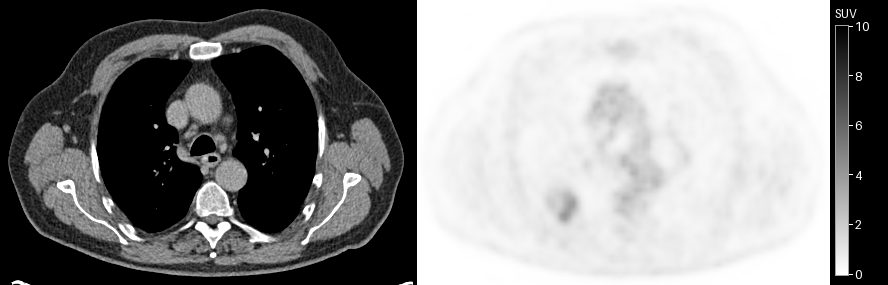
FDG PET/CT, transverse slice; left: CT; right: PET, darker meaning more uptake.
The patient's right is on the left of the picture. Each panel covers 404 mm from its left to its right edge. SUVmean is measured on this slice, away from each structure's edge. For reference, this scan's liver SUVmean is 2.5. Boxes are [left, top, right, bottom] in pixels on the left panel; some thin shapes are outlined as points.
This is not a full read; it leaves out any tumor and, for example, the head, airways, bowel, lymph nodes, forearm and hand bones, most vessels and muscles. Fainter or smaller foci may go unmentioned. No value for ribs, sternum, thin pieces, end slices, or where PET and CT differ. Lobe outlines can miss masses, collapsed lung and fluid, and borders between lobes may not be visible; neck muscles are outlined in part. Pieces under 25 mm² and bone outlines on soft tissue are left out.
Chest.
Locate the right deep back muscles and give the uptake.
At [174, 233, 207, 255]; SUVmean 0.7.
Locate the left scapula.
Outline 347,173 355,173 360,179 346,190 340,205 303,244 310,230 318,225 340,201 343,194 343,178.
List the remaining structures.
Right ribs: [93, 147, 99, 181] and [103, 197, 113, 212] and [120, 225, 142, 240]
Right scapula: outline 66,180 73,182 77,201 82,209 115,229 126,243 121,242 112,229 87,216 76,205 73,196 58,187 59,182
Right upper lobe: [97, 61, 201, 232]; SUVmean 0.5, well below the liver
Left lower lobe: [237, 188, 298, 230]; SUVmean 0.5, well below the liver
Sternum: [189, 42, 220, 59]
Left deep back muscles: [219, 233, 250, 255]; SUVmean 0.8
Left upper lobe: [213, 47, 316, 207]; SUVmean 0.5, well below the liver
Vertebrae (parts of two levels): [197, 182, 230, 215] and [219, 222, 229, 226] and outline 197,224 204,225 208,230 213,231 227,225 230,227 221,234 213,247 210,241 196,229; SUVmean 2.0
Left ribs: [319, 116, 324, 156] and [313, 174, 321, 187] and [304, 204, 313, 220] and [232, 220, 267, 240]
Aorta: [185, 84, 221, 123] and [216, 157, 247, 190]; SUVmean 2.0, below the liver
Focal uptake in the right lung field, in or next to the right upper lobe, at [144, 200, 157, 219]: peak SUV 4.1 in this picture.